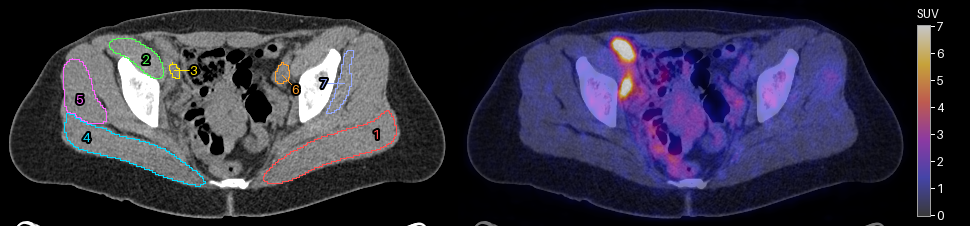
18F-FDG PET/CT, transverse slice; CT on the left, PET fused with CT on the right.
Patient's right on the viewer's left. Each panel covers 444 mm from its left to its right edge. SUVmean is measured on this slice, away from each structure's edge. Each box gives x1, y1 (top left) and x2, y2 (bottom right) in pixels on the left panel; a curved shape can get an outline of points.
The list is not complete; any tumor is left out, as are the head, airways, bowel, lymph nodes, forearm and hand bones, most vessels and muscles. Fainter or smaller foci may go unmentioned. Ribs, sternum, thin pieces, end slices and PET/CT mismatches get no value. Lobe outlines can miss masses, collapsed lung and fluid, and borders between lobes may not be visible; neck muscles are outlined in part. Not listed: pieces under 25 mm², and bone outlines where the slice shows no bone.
Pelvis.
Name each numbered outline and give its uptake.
1: left gluteus maximus, SUVmean about 0.7
2: right iliopsoas, SUVmean about 1.1
3: right external iliac vein
4: right gluteus maximus, SUVmean about 0.7
5: right gluteus medius, SUVmean about 0.8
6: left external iliac vein
7: left gluteus minimus, SUVmean about 1.1
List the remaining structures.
Left external iliac artery: x1=283 y1=51 x2=291 y2=64
Right external iliac artery: x1=163 y1=53 x2=172 y2=64
Left gluteus medius: x1=324 y1=44 x2=386 y2=129; SUVmean about 1.2
Right gluteus minimus: x1=93 y1=59 x2=132 y2=117; SUVmean about 0.8
Left iliopsoas: x1=292 y1=31 x2=342 y2=73; SUVmean about 0.9
Left ilium: x1=298 y1=50 x2=340 y2=121; SUVmean about 1.9
Right ilium: x1=118 y1=58 x2=159 y2=126; SUVmean about 1.9
Coccyx or lowest sacrum: x1=212 y1=179 x2=248 y2=187
Further areas of uptake in the abdomen or pelvis: x1=153 y1=37 x2=177 y2=62 and x1=160 y1=71 x2=175 y2=99; highest among them: peak over SUV 7, where the scale ends.